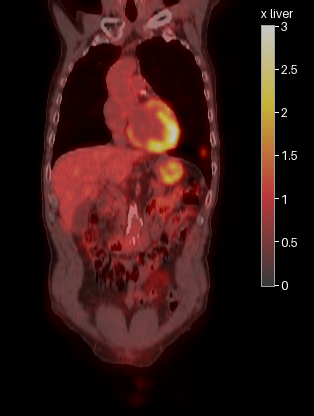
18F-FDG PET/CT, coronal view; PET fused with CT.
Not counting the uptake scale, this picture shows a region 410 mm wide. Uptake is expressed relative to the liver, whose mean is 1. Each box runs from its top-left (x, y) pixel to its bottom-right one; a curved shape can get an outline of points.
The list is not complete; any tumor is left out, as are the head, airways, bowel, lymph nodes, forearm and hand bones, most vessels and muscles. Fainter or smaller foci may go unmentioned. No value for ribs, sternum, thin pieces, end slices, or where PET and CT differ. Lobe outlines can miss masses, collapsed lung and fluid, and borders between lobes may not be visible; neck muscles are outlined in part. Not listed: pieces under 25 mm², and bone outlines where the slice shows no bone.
The plane lies in the middle of the trunk.
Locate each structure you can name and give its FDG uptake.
[{"structure": "gallbladder", "location": "(72, 200) to (93, 234)", "uptake": "mean uptake 0.6 times the liver's"}, {"structure": "liver", "location": "(52, 147) to (141, 227)", "uptake": "here 1.0 times the whole liver's mean"}, {"structure": "left lower lobe", "location": "outline (203, 138) (209, 138) (210, 141) (209, 187) (206, 175) (196, 162) (186, 159) (185, 155) (170, 155) (169, 152) (169, 150) (176, 150) (177, 147) (186, 147) (187, 144) (193, 144) (194, 141) (202, 141)", "uptake": "mean uptake 0.2 times the liver's"}, {"structure": "right lower lobe", "location": "outline (87, 128) (108, 128) (110, 137) (105, 143) (96, 143) (95, 146) (74, 146) (73, 149) (65, 149) (64, 152) (60, 152) (59, 155) (55, 156) (52, 165) (54, 147) (59, 147) (64, 141) (72, 138) (73, 134) (78, 134) (79, 131) (86, 131)", "uptake": "mean uptake 0.1 times the liver's"}, {"structure": "right middle lobe", "location": "(54, 94) to (106, 146)", "uptake": "mean uptake 0.2 times the liver's"}, {"structure": "left upper lobe", "location": "(137, 38) to (209, 146)", "uptake": "mean uptake 0.2 times the liver's"}, {"structure": "right upper lobe", "location": "(62, 44) to (119, 96)", "uptake": "mean uptake 0.2 times the liver's"}, {"structure": "pancreas", "location": "(151, 181) to (165, 196) and (111, 197) to (124, 209)", "uptake": "mean uptake 0.8 times the liver's"}, {"structure": "stomach", "location": "(154, 156) to (182, 184)", "uptake": "mean uptake 1.5 times the liver's"}, {"structure": "left thyroid lobe", "location": "(134, 6) to (144, 24)"}, {"structure": "right thyroid lobe", "location": "(120, 13) to (130, 24)"}, {"structure": "myocardium", "location": "outline (145, 100) (163, 100) (171, 109) (174, 109) (179, 122) (179, 137) (177, 138) (177, 143) (171, 146) (170, 149) (147, 149) (146, 146) (137, 146) (129, 137) (129, 128) (130, 125) (133, 125) (135, 137) (139, 138) (140, 141) (146, 141) (147, 144) (156, 144) (157, 147) (160, 147) (161, 144) (168, 144) (171, 140) (173, 125) (166, 109) (161, 108) (160, 105) (144, 105)", "uptake": "peak above 3 times the liver's mean, the top of the scale"}, {"structure": "right atrium", "location": "(103, 97) to (126, 137)", "uptake": "mean uptake 0.8 times the liver's"}, {"structure": "left ventricle", "location": "(130, 106) to (172, 146)", "uptake": "mean uptake 1.2 times the liver's"}, {"structure": "aorta", "location": "(106, 56) to (136, 108) and (127, 200) to (140, 243)", "uptake": "mean uptake 0.8 times the liver's"}, {"structure": "inferior vena cava", "location": "(114, 134) to (125, 149)"}, {"structure": "portal and splenic vein", "location": "outline (100, 178) (103, 178) (106, 185) (109, 185) (110, 181) (110, 184) (113, 185) (113, 187) (116, 188) (117, 191) (120, 191) (122, 196) (114, 196) (113, 193) (110, 193) (110, 191) (107, 190) (105, 184) (100, 184)"}, {"structure": "pulmonary artery", "location": "(130, 75) to (144, 90)", "uptake": "mean uptake 0.9 times the liver's"}, {"structure": "left clavicle", "location": "(148, 9) to (171, 27)", "uptake": "mean uptake 0.3 times the liver's"}, {"structure": "right clavicle", "location": "(101, 19) to (124, 40)", "uptake": "mean uptake 0.4 times the liver's"}, {"structure": "right ribs", "location": "(93, 38) to (97, 46) and (83, 50) to (87, 55) and (69, 66) to (72, 71) and (62, 78) to (66, 87) and (56, 94) to (61, 102) and (54, 113) to (58, 124) and (49, 134) to (54, 146) and (46, 163) to (50, 180)"}, {"structure": "left ribs", "location": "(164, 31) to (174, 40) and (182, 41) to (188, 49) and (195, 56) to (199, 65) and (202, 72) to (207, 80) and (204, 91) to (208, 99) and (208, 109) to (212, 121) and (210, 134) to (215, 146) and (211, 163) to (215, 174) and (205, 191) to (211, 205)"}]
There is a focus of increased uptake in the left lung field, in or next to the left lower lobe (peak uptake 1.5 times the liver's mean), at (202, 150) to (204, 155).